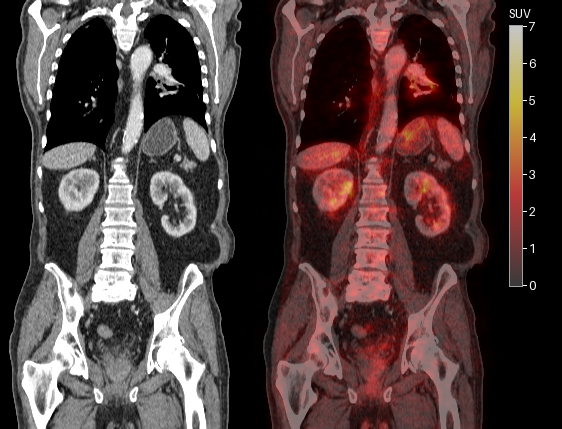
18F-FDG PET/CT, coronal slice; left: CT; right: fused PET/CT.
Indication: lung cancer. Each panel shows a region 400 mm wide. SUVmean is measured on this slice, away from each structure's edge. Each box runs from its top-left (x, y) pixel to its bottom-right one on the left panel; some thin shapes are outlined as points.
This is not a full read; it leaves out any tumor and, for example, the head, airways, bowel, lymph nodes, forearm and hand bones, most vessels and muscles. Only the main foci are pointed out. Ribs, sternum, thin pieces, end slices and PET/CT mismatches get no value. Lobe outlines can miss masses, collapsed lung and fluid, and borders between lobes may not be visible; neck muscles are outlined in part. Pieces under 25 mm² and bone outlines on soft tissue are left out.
The plane lies in the back part of the trunk.
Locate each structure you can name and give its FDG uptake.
On this slice:
Left adrenal: (149, 159) to (155, 162)
Left kidney: (149, 172) to (195, 237); mean SUV 2.0, similar to the liver
Right kidney: (58, 169) to (98, 211); mean SUV 2.3, similar to the liver
Liver: (43, 142) to (95, 169); mean SUV 2.3
Lower lobe of the left lung: (144, 79) to (206, 130); mean SUV 0.7, well below the liver
Lower lobe of the right lung: (45, 58) to (117, 151); mean SUV 0.4, well below the liver
Upper lobe of the left lung: (145, 15) to (200, 83); mean SUV 0.4, well below the liver
Upper lobe of the right lung: (55, 19) to (114, 83); mean SUV 0.3, well below the liver
Pancreas: (180, 161) to (195, 171); mean SUV 1.0, below the liver
Spleen: (184, 118) to (209, 160); mean SUV 2.2, similar to the liver
Stomach with its contents: (142, 118) to (177, 154); mean SUV 2.2, similar to the liver
Aorta: (121, 47) to (151, 154); mean SUV 1.6, below the liver
Portal or splenic vein: (176, 155) to (179, 162)
Pulmonary artery: (154, 64) to (165, 74)
Right paraspinal muscles: (105, 0) to (114, 3)
Left gluteus medius: (191, 287) to (212, 351); mean SUV 0.7
Right gluteus medius: (21, 272) to (54, 361); mean SUV 0.8
Left gluteus minimus: (178, 302) to (200, 353); mean SUV 0.7
Right gluteus minimus: outline (58, 309) (61, 315) (61, 327) (52, 346) (37, 359) (30, 359) (32, 354) (48, 338); mean SUV 0.8
Left iliopsoas muscle: outline (137, 204) (140, 208) (140, 214) (148, 232) (150, 243) (153, 245) (158, 291) (169, 292) (181, 285) (181, 291) (177, 299) (164, 312) (159, 314) (152, 310) (138, 280) (137, 257) (135, 256) (135, 249) (137, 248) (135, 236) (138, 228) (138, 223) (135, 220); mean SUV 0.9
Right psoas muscle: (76, 202) to (101, 282); mean SUV 0.7
Left iliac bone and acetabulum: outline (189, 264) (197, 266) (201, 275) (201, 282) (189, 292) (179, 309) (177, 331) (183, 342) (181, 346) (166, 346) (157, 355) (155, 353) (153, 362) (156, 363) (159, 370) (155, 366) (153, 370) (148, 372) (147, 363) (151, 339) (154, 334) (154, 318) (156, 315) (164, 313) (178, 299) (182, 291) (185, 270); mean SUV 0.9
Left ischiopubic ramus: (129, 386) to (136, 402)
Right iliac bone and acetabulum: outline (46, 262) (52, 262) (70, 283) (70, 286) (67, 287) (69, 297) (73, 298) (75, 294) (79, 313) (75, 332) (86, 363) (87, 377) (81, 374) (73, 374) (71, 372) (71, 367) (73, 366) (72, 358) (67, 353) (55, 351) (55, 339) (62, 329) (62, 303) (58, 295) (57, 281) (54, 275) (46, 269); mean SUV 0.8
Right ischiopubic ramus and ischium: (95, 388) to (101, 402)
Sacrum: (91, 287) to (133, 301); mean SUV 1.4
Right clavicle: (53, 0) to (67, 5)
Left femur: (157, 343) to (205, 428); mean SUV 0.7
Right femur: (21, 350) to (72, 428); mean SUV 0.6
Left humerus: (205, 0) to (215, 1)
Left scapula: outline (183, 0) (214, 2) (214, 8) (211, 13) (211, 27) (217, 56) (217, 102) (214, 100) (216, 60) (209, 30) (197, 9) (192, 5) (186, 5); mean SUV 0.7
Right scapula: outline (35, 0) (40, 2) (39, 14) (45, 27) (51, 28) (55, 25) (55, 22) (59, 24) (59, 27) (46, 37) (44, 50) (39, 60) (38, 85) (40, 102) (37, 91) (38, 58) (43, 48) (44, 37) (37, 22) (29, 12) (29, 7); mean SUV 0.9
Vertebrae (parts of 10 levels): (131, 0) to (151, 10) and (113, 4) to (122, 10) and (104, 7) to (138, 29) and (117, 32) to (134, 46) and (121, 47) to (129, 50) and (109, 165) to (127, 183) and (105, 185) to (131, 203) and (102, 208) to (134, 224) and (101, 229) to (133, 246) and (100, 249) to (132, 269) and (95, 270) to (132, 289); mean SUV 1.6
Right ribs: (81, 7) to (104, 20) and (113, 28) to (114, 33) and (62, 34) to (69, 42) and (55, 49) to (61, 57) and (52, 64) to (56, 70) and (49, 77) to (54, 83) and (46, 90) to (51, 98) and (46, 111) to (49, 119) and (41, 137) to (45, 147) and (37, 167) to (40, 177) and (39, 202) to (42, 211)
Left ribs: (138, 13) to (146, 20) and (180, 19) to (189, 27) and (194, 37) to (198, 44) and (198, 51) to (203, 59) and (201, 66) to (206, 74) and (202, 79) to (207, 87) and (203, 96) to (207, 102) and (205, 112) to (209, 125) and (212, 141) to (214, 151) and (218, 180) to (221, 188)
On PET there is increased uptake at (91, 182) to (94, 186), in or next to the right kidney (SUV up to 4.2 here).
There is a focus of increased uptake in the chest, left of the midline, next to the lower lobe of the left lung and the upper lobe of the left lung (SUV up to 3.7 here), at (176, 82) to (179, 87).